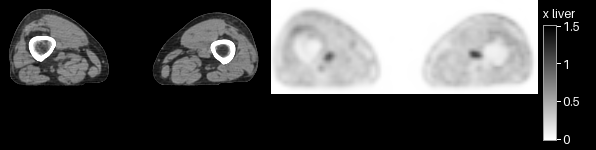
FDG PET/CT, axial slice; CT on the left, PET in inverted gray scale on the right.
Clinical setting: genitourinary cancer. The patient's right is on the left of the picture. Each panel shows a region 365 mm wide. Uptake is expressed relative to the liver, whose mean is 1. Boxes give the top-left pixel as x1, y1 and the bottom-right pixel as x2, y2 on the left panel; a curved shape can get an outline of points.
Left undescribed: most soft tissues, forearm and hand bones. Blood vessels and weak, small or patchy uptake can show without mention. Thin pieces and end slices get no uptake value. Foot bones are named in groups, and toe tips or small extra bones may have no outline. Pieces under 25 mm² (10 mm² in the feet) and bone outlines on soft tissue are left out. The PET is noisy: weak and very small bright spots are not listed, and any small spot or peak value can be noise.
Thigh level.
Left femur, x1=211 y1=40 x2=234 y2=64, about 0.1 x liver. Right femur, x1=29 y1=36 x2=55 y2=61, about 0.1 x liver.